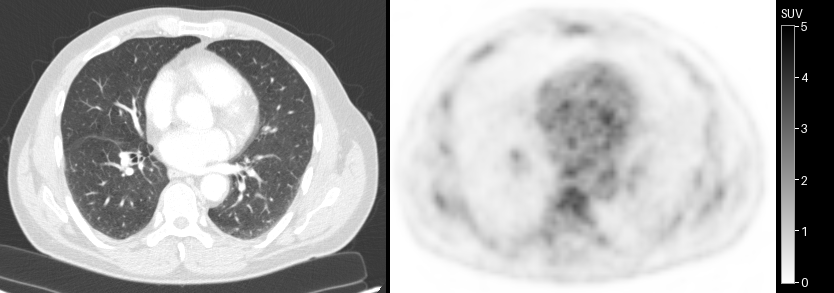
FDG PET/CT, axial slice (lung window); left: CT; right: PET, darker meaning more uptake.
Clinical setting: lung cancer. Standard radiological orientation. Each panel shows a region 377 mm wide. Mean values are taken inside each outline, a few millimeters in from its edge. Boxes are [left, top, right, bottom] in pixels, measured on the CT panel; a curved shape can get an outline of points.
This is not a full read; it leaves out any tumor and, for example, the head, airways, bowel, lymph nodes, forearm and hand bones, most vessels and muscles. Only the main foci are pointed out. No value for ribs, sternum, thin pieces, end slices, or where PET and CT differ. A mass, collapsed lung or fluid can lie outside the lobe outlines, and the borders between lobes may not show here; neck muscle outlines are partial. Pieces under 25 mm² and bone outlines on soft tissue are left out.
Thoracic level.
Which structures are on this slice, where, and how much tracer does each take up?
Lower lobe of the left lung [207, 156, 305, 239]: mean SUV 0.6. The lower lobe of the right lung is at [64, 136, 168, 239], mean SUV 0.5. Middle lobe of the right lung, [61, 35, 199, 148], mean SUV 0.4. Upper lobe of the left lung, [206, 39, 314, 168], mean SUV 0.4. Upper lobe of the right lung at [117, 37, 160, 48] and [186, 35, 200, 41]. Heart muscle [220, 96, 254, 138]: mean SUV 1.8. Left atrium [160, 129, 228, 168]: mean SUV 2.0. Right atrium, [143, 72, 174, 127], mean SUV 1.7. The right ventricle is at [178, 59, 242, 104], mean SUV 1.7. Aorta, [175, 96, 211, 128] and [200, 174, 226, 201], mean SUV 2.0. The left paraspinal muscles are at [186, 240, 234, 267], mean SUV 0.7. Right paraspinal muscles, [127, 239, 176, 268], mean SUV 0.8. Left scapula: outline 333,188 339,190 336,199 316,210 303,229 296,233 296,229 305,222 307,215 321,204 327,193. Right scapula: [43, 187, 66, 221]. Sternum: [178, 22, 213, 35]. The vertebrae (parts of two levels) are at [147, 183, 212, 247] and [178, 243, 183, 257], mean SUV 2.6. Right ribs at [83, 43, 107, 59] and [55, 92, 63, 115] and [55, 137, 62, 167] and outline 67,199 71,200 92,235 111,248 96,245 81,230 70,213 and [142, 213, 162, 241]. Left ribs at [294, 62, 316, 93] and [314, 125, 320, 150] and [301, 169, 311, 193] and [255, 214, 291, 247] and [199, 216, 206, 225].